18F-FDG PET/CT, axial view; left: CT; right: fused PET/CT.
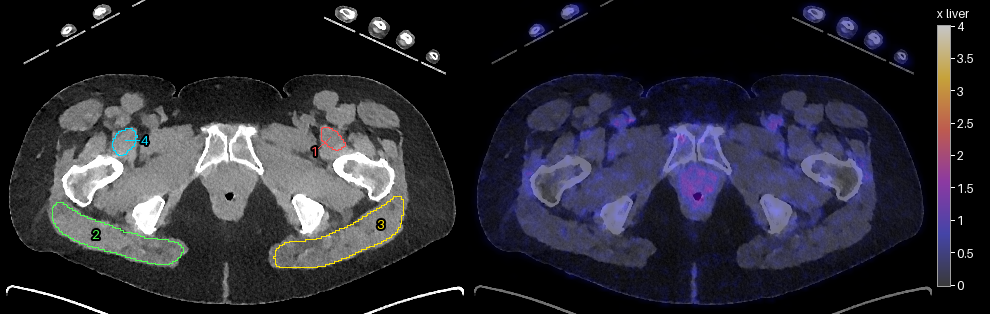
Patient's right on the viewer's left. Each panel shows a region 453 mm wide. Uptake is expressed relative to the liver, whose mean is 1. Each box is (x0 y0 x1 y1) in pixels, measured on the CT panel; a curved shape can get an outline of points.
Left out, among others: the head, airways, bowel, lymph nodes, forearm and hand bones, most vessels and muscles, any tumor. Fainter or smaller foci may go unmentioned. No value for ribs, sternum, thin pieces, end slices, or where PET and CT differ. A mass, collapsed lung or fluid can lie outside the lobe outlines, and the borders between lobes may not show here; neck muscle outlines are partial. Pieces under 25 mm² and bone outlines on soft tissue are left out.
Pelvic level.
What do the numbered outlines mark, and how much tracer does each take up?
1: left iliopsoas, mean uptake 0.3 times the liver's
2: right gluteus maximus, mean uptake 0.2 times the liver's
3: left gluteus maximus, mean uptake 0.2 times the liver's
4: right iliopsoas, mean uptake 0.4 times the liver's
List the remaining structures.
Left pubic bone: (229 125 263 175); mean uptake 0.7 times the liver's
Left ischium: (292 195 323 234); mean uptake 0.5 times the liver's
Right pubic bone: (195 125 226 175); mean uptake 0.7 times the liver's
Right ischium: (132 196 164 234); mean uptake 0.4 times the liver's
Left femur: (332 152 394 200); mean uptake 0.3 times the liver's
Right femur: (62 155 123 205); mean uptake 0.2 times the liver's